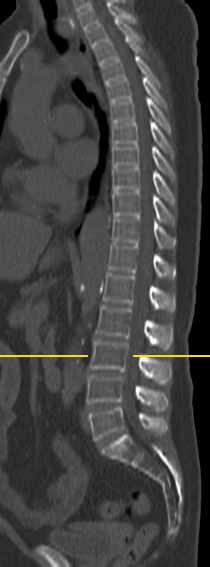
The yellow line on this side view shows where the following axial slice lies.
The slice is at L3.
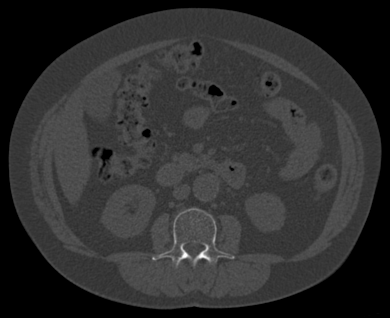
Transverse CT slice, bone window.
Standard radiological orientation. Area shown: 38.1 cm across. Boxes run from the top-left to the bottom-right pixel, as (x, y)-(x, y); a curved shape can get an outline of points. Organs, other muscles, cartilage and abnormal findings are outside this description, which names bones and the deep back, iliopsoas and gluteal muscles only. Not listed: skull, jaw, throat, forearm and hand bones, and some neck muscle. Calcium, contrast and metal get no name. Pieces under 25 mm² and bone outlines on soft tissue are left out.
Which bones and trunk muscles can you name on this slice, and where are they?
[{"structure": "L3 vertebra", "location": "(152, 207)-(233, 265)"}, {"structure": "left deep back muscles", "location": "(201, 261)-(265, 295)"}, {"structure": "right deep back muscles", "location": "(124, 261)-(191, 294)"}, {"structure": "left psoas", "location": "(220, 215)-(239, 251)"}, {"structure": "right psoas", "location": "(151, 215)-(168, 248)"}]